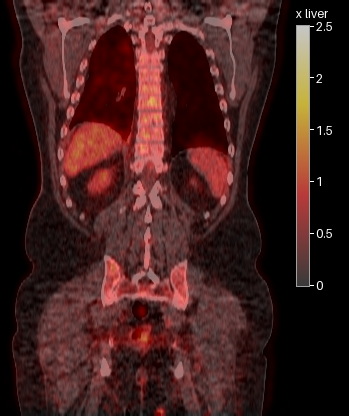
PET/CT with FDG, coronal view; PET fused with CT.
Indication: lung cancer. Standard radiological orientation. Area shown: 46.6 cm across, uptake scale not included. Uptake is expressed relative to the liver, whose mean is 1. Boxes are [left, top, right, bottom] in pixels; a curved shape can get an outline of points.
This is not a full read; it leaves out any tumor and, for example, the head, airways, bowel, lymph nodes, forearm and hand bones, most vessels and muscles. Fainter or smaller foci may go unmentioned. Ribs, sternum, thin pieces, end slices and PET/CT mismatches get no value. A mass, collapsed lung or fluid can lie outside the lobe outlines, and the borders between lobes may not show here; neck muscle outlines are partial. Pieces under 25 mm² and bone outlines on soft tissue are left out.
The plane lies in the back part of the trunk.
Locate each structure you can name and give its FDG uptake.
The left kidney is at [191, 181, 196, 187]. Right kidney at [87, 169, 112, 193]. Liver [64, 122, 121, 177]: here 1.0 times the whole liver's mean. The lower lobe of the left lung is at [168, 31, 227, 155], about 0.2 x liver. Lower lobe of the right lung [71, 28, 135, 140]: about 0.5 x liver. Spleen, [186, 147, 226, 196], about 0.8 x liver. The left paraspinal muscles are at [152, 206, 188, 274] and [152, 0, 168, 21], about 0.3 x liver. Right paraspinal muscles [106, 213, 143, 271] and [125, 0, 143, 21]: about 0.3 x liver. Left gluteus maximus [191, 285, 243, 415]: about 0.3 x liver. The right gluteus maximus is at [41, 278, 84, 409], about 0.3 x liver. The left gluteus medius is at [188, 266, 207, 296], about 0.2 x liver. Right gluteus medius, [84, 260, 103, 296], about 0.3 x liver. The left iliac bone is at [171, 260, 187, 309], about 0.8 x liver. Left ischium at [174, 363, 182, 377]. Right iliac bone [101, 256, 119, 306]: about 0.9 x liver. The right ischium is at [100, 357, 110, 377]. Right pelvic bone at [108, 341, 111, 346]. Sacrum [114, 269, 173, 306]: about 0.7 x liver. The left scapula is at outline 226,13 230,13 231,16 231,27 230,28 231,55 233,56 234,59 234,96 233,99 230,96 230,94 232,87 232,78 233,77 234,66 230,55 230,44 229,43 228,34 227,31 224,30 223,27 216,27 215,24 209,24 208,21 208,19 224,19, about 0.5 x liver. Right scapula, outline 59,16 63,16 64,19 85,19 83,24 78,24 77,27 70,27 66,31 64,38 64,71 69,96 65,96 64,93 62,34 58,24, about 0.5 x liver. Vertebrae (parts of 17 levels) [144, 3, 151, 12] and [144, 16, 154, 24] and [152, 22, 168, 37] and [133, 25, 146, 33] and [139, 34, 146, 52] and [155, 34, 160, 46] and [138, 53, 160, 68] and [139, 69, 160, 80] and [139, 81, 160, 96] and [138, 97, 161, 108] and [138, 113, 162, 124] and [136, 125, 162, 140] and [135, 144, 163, 159] and [133, 160, 144, 174] and [153, 160, 162, 171] and [133, 181, 145, 205] and [150, 181, 162, 205] and [133, 197, 138, 209] and [158, 197, 161, 209] and [120, 206, 124, 212] and [144, 206, 151, 221] and [144, 228, 149, 240] and [145, 244, 149, 255] and [144, 256, 148, 268]: about 1.0 x liver. Right ribs at [108, 16, 119, 24] and [125, 22, 130, 30] and [131, 34, 138, 43] and [89, 41, 94, 49] and [136, 47, 139, 58] and [80, 59, 85, 71] and [76, 78, 83, 87] and [71, 94, 78, 102] and [67, 109, 72, 118] and [61, 128, 66, 137] and [58, 150, 62, 159] and [131, 163, 132, 168] and [60, 175, 64, 187] and [66, 197, 70, 205]. The left ribs are at [173, 22, 183, 30] and [192, 28, 202, 37] and [163, 34, 171, 43] and [206, 50, 213, 58] and [160, 50, 164, 58] and [210, 69, 217, 77] and [215, 84, 223, 93] and [220, 100, 226, 112] and [224, 119, 229, 130] and [229, 144, 233, 155] and [164, 163, 166, 171] and [228, 172, 232, 184] and [221, 197, 225, 205] and [205, 213, 209, 218].